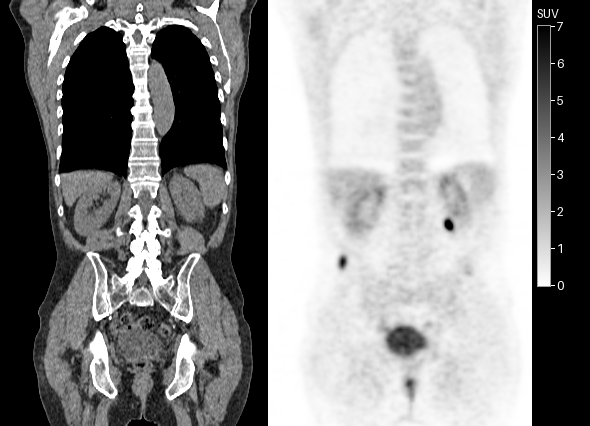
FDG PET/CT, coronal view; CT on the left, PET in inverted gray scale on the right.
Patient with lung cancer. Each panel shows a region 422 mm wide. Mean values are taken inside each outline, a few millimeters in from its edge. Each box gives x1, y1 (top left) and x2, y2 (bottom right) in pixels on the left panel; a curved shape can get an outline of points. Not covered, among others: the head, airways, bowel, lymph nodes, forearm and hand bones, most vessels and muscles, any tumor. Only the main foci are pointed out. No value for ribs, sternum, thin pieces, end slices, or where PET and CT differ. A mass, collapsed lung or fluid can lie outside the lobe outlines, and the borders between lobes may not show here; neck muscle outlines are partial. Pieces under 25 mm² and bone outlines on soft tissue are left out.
The plane lies in the back part of the trunk.
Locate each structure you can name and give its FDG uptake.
Left kidney x1=169 y1=175 x2=203 y2=220: SUVmean about 2.4. Right kidney, x1=74 y1=180 x2=120 y2=234, SUVmean about 2.3. Liver, x1=62 y1=171 x2=111 y2=205, SUVmean about 1.8. The left lower lobe is at x1=151 y1=51 x2=226 y2=174, SUVmean about 0.3. Right lower lobe x1=60 y1=60 x2=133 y2=175: SUVmean about 0.4. Left upper lobe x1=152 y1=26 x2=209 y2=63: SUVmean about 0.4. Right upper lobe, x1=62 y1=28 x2=126 y2=100, SUVmean about 0.3. Spleen x1=184 y1=165 x2=224 y2=205: SUVmean about 1.6. Aorta, x1=148 y1=60 x2=174 y2=136, SUVmean about 1.6. Left deep back muscles, x1=143 y1=0 x2=161 y2=22, SUVmean about 0.8. Right deep back muscles, x1=116 y1=0 x2=134 y2=22 and x1=120 y1=250 x2=125 y2=258, SUVmean about 0.8. Left gluteus maximus x1=204 y1=302 x2=239 y2=421: SUVmean about 0.5. Right gluteus maximus x1=46 y1=298 x2=79 y2=417: SUVmean about 0.6. Left gluteus medius x1=191 y1=261 x2=226 y2=350: SUVmean about 0.8. The right gluteus medius is at x1=63 y1=257 x2=94 y2=335, SUVmean about 0.7. Left psoas x1=160 y1=188 x2=172 y2=215: SUVmean about 0.8. Right psoas x1=120 y1=186 x2=129 y2=211: SUVmean about 0.9. The left hip bone is at x1=166 y1=334 x2=193 y2=399, SUVmean about 1.1. Left ilium, x1=173 y1=253 x2=198 y2=322, SUVmean about 1.2. Right hip bone, x1=90 y1=332 x2=116 y2=397, SUVmean about 1.0. Right ilium x1=87 y1=251 x2=108 y2=320: SUVmean about 1.1. Sacrum x1=107 y1=274 x2=153 y2=312 and x1=152 y1=276 x2=177 y2=314: SUVmean about 1.3. The right clavicle is at x1=84 y1=0 x2=92 y2=3. The left scapula is at outline 213,0 217,0 215,23 218,26 220,37 222,39 229,64 230,80 228,93 226,93 224,89 224,84 227,82 227,71 229,69 226,56 224,55 221,46 219,34 216,31 215,23 209,16 207,16 203,12 194,10 194,6 208,8 212,5, SUVmean about 1.0. The right scapula is at outline 82,4 86,8 86,16 65,28 59,39 56,52 48,65 50,39 57,20 55,18 57,13 65,6 79,8, SUVmean about 0.8. The vertebrae (parts of 17 levels) are at x1=137 y1=4 x2=141 y2=10 and x1=135 y1=13 x2=142 y2=22 and x1=116 y1=19 x2=158 y2=33 and x1=126 y1=34 x2=148 y2=52 and x1=128 y1=53 x2=147 y2=67 and x1=130 y1=68 x2=147 y2=82 and x1=133 y1=81 x2=148 y2=95 and x1=131 y1=96 x2=151 y2=110 and x1=131 y1=111 x2=153 y2=125 and x1=132 y1=124 x2=156 y2=140 and x1=129 y1=143 x2=157 y2=159 and x1=128 y1=163 x2=160 y2=181 and x1=131 y1=182 x2=157 y2=196 and x1=127 y1=205 x2=141 y2=234 and x1=148 y1=205 x2=161 y2=232 and x1=135 y1=220 x2=160 y2=252 and x1=129 y1=221 x2=136 y2=234 and x1=116 y1=227 x2=120 y2=234 and x1=163 y1=229 x2=169 y2=235 and x1=129 y1=240 x2=134 y2=252 and outline 155,240 159,244 159,252 154,255 153,271 150,271 145,258 142,259 139,267 134,269 133,261 141,251 145,250 150,255 154,252 156,247 and outline 131,257 132,269 137,270 138,268 142,268 139,272 139,275 137,275 133,279 130,275 129,270 126,269 127,261 and x1=144 y1=261 x2=160 y2=279, SUVmean about 1.3. The right ribs are at x1=105 y1=21 x2=117 y2=29 and x1=74 y1=32 x2=85 y2=44 and x1=123 y1=36 x2=127 y2=42 and x1=62 y1=56 x2=69 y2=67 and x1=58 y1=75 x2=62 y2=83 and x1=57 y1=90 x2=61 y2=98 and x1=58 y1=107 x2=61 y2=117 and x1=58 y1=124 x2=61 y2=134 and x1=57 y1=145 x2=61 y2=159 and x1=55 y1=175 x2=59 y2=185 and x1=58 y1=205 x2=62 y2=215. Left ribs: x1=160 y1=19 x2=196 y2=29 and x1=148 y1=34 x2=154 y2=42 and x1=201 y1=38 x2=210 y2=48 and x1=210 y1=56 x2=216 y2=65 and x1=215 y1=71 x2=220 y2=82 and x1=218 y1=90 x2=222 y2=102 and x1=220 y1=113 x2=225 y2=125 and x1=223 y1=137 x2=226 y2=149 and x1=225 y1=171 x2=228 y2=183 and x1=223 y1=203 x2=226 y2=213.
There is also increased uptake at x1=138 y1=379 x2=143 y2=387 (peak SUV 5.4 in this picture), outside the named organs. Uptake is also increased at x1=119 y1=327 x2=156 y2=354, x1=176 y1=218 x2=184 y2=230 and x1=71 y1=257 x2=77 y2=267 (highest among them: peak over SUV 7, where the scale ends).